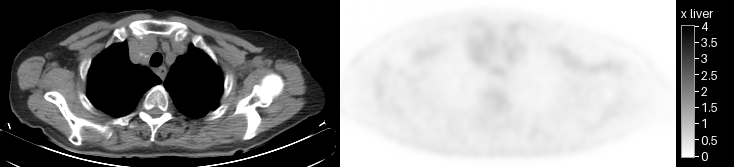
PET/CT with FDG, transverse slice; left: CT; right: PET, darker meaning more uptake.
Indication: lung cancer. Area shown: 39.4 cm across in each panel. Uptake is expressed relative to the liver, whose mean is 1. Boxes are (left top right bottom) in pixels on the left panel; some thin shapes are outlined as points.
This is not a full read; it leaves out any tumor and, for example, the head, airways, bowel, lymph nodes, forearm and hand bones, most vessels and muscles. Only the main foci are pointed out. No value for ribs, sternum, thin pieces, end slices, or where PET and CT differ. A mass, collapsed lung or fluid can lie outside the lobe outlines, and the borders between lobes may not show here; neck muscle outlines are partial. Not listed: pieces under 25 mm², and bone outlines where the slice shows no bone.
Chest.
| Structure | Location | Uptake |
|---|---|---|
| left upper lobe | (164 45 222 117) | mean uptake 0.2 times the liver's |
| right upper lobe | (87 41 161 116) | mean uptake 0.2 times the liver's |
| left deep back muscles | (158 122 183 139) | mean uptake 0.3 times the liver's |
| right deep back muscles | (127 121 150 139) | mean uptake 0.4 times the liver's |
| left clavicle | (174 29 186 40) | - |
| right clavicle | (135 32 143 37) | - |
| left humerus | (257 74 283 100) | - |
| left scapula | (236 85 271 138) | mean uptake 0.3 times the liver's |
| right scapula | outline 50,91 59,92 70,110 78,117 104,129 84,125 79,131 80,143 74,143 70,139 72,131 59,108 45,98 45,94 | mean uptake 0.3 times the liver's |
| sternum | (134 20 180 34) | - |
| vertebra | (144 86 167 110) and outline 142,113 151,119 157,119 164,114 170,115 170,118 155,130 152,140 152,129 140,117 | mean uptake 0.6 times the liver's |
| right ribs | (107 32 122 45) and (80 61 89 79) and (81 95 92 110) and (115 117 129 124) | - |
| left ribs | (194 37 215 61) and (224 76 231 95) and (209 106 224 119) | - |